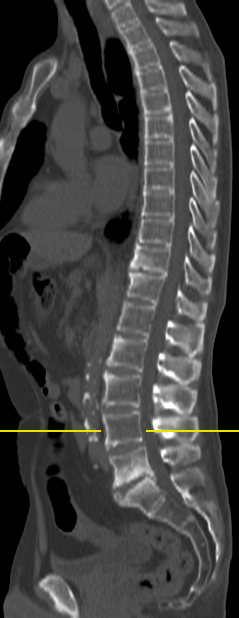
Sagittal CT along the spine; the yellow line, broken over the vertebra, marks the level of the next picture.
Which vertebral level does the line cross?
The slice is at L4.
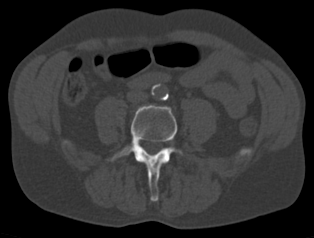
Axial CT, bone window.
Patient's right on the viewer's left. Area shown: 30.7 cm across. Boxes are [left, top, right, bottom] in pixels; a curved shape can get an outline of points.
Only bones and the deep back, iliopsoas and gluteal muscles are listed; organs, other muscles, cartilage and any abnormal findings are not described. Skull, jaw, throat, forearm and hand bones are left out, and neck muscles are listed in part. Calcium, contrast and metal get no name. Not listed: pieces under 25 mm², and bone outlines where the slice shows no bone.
L4 vertebra: outline 150,105 170,108 177,132 166,141 141,138 138,146 150,156 165,148 180,151 170,152 169,159 158,170 157,200 150,198 147,165 138,161 132,150 110,159 131,144 131,122 136,111. Left ilium at [236, 148, 254, 161]. Right ilium at [62, 140, 70, 147]. Left deep back muscles at [162, 162, 218, 213]. The right deep back muscles are at [87, 164, 146, 210]. The left psoas is at [182, 99, 215, 144]. Right psoas at [96, 97, 126, 143].